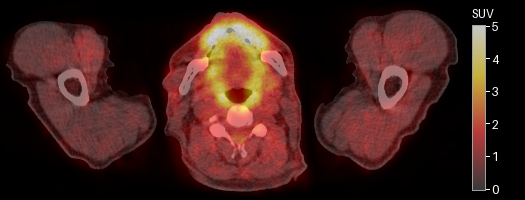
[18F]FDG PET/CT, transverse slice; fused image.
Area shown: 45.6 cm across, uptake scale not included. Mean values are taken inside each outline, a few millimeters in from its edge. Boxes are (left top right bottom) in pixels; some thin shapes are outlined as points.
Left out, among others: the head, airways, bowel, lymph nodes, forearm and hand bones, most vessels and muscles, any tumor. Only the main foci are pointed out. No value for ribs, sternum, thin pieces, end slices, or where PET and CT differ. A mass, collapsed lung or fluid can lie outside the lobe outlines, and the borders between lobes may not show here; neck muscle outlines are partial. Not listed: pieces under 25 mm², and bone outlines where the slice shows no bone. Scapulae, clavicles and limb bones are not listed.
Level of the middle cervical spine.
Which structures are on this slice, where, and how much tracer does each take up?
Cervical vertebrae (parts of two levels): (228 105 249 126) and (210 116 216 121) and (253 124 266 135) and (210 125 233 144) and (231 145 246 157).
Increased uptake at the level of the middle of the neck, near the midline, in front of the spine covers (203 22 266 107) (peak above SUV 5, the top of the scale). Focal uptake at the level of the middle of the neck, right of the midline, next to the spine, at (213 81 230 105): peak SUV 4.4 in this picture. There is a focus of increased uptake at the level of the middle of the neck, right of the midline, in front of the spine (peak SUV 4.2 in this picture), at (208 64 220 79).